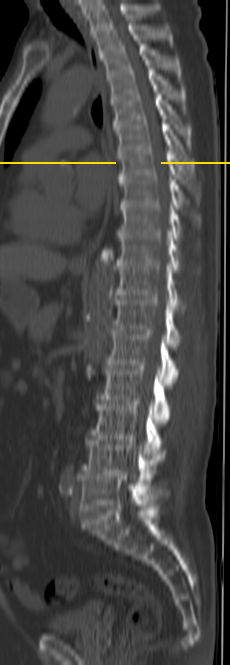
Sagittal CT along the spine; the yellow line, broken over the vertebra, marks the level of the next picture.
The slice is at T7.
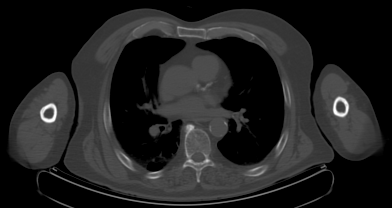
Axial CT, bone window.
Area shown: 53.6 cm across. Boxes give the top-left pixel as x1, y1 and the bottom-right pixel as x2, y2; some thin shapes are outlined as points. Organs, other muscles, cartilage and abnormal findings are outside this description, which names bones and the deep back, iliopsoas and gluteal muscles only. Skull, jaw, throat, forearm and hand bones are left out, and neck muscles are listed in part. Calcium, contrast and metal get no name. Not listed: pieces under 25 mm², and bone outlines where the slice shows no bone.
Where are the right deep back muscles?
At x1=162 y1=169 x2=194 y2=186.
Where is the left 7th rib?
At x1=244 y1=166 x2=267 y2=176.
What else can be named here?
Left humerus: x1=333 y1=96 x2=348 y2=117
Sternum: x1=175 y1=26 x2=206 y2=37
Right 6th rib: x1=117 y1=152 x2=135 y2=170
Left 5th rib: x1=282 y1=82 x2=290 y2=106
Left deep back muscles: x1=203 y1=169 x2=234 y2=184
Part of T6: x1=196 y1=170 x2=200 y2=181
Right 5th rib: x1=103 y1=105 x2=111 y2=133
Left 4th rib: x1=250 y1=34 x2=265 y2=47
Left 6th rib: x1=275 y1=132 x2=287 y2=156
Right 7th rib: x1=145 y1=171 x2=161 y2=178
T7 vertebra: x1=177 y1=126 x2=220 y2=172
Right humerus: x1=40 y1=103 x2=57 y2=123